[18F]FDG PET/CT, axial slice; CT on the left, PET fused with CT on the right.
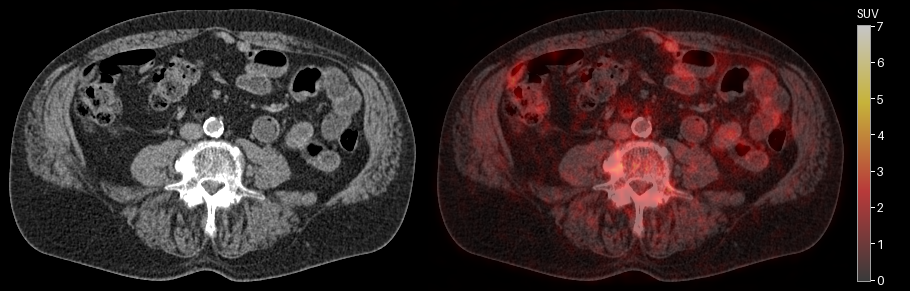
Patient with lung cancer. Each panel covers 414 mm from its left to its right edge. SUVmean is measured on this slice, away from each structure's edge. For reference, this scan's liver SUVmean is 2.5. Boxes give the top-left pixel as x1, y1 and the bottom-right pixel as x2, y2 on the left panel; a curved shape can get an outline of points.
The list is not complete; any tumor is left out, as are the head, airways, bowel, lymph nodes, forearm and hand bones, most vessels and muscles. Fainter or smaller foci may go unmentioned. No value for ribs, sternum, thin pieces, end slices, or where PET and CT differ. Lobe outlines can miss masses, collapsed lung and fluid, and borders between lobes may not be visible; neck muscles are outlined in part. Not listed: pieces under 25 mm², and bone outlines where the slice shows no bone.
The slice passes through the abdomen.
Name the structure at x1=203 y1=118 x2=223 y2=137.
Aorta, SUVmean 1.4, below the liver.
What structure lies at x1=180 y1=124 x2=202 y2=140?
Inferior vena cava, SUVmean 1.7, below the liver.
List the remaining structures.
Right psoas: x1=134 y1=141 x2=180 y2=184; SUVmean 0.9
Left deep back muscles: x1=218 y1=202 x2=290 y2=255; SUVmean 0.9
Left psoas: x1=243 y1=144 x2=286 y2=187; SUVmean 1.1
Vertebrae (parts of two levels): outline 201,142 225,142 237,148 240,153 240,183 247,190 263,196 243,195 234,203 226,195 220,195 214,207 213,234 206,230 207,204 200,193 192,195 189,204 180,198 179,190 166,189 167,185 183,180 183,171 177,170 175,164 186,151 193,151 and x1=192 y1=194 x2=200 y2=204 and x1=218 y1=196 x2=228 y2=206; SUVmean 2.0
Right deep back muscles: x1=135 y1=201 x2=202 y2=255; SUVmean 0.7